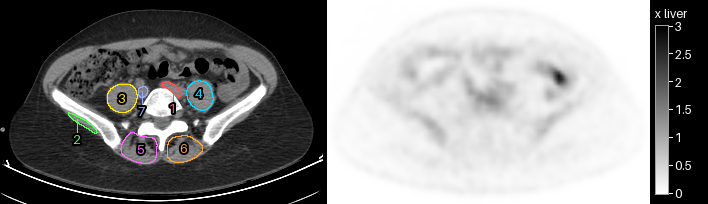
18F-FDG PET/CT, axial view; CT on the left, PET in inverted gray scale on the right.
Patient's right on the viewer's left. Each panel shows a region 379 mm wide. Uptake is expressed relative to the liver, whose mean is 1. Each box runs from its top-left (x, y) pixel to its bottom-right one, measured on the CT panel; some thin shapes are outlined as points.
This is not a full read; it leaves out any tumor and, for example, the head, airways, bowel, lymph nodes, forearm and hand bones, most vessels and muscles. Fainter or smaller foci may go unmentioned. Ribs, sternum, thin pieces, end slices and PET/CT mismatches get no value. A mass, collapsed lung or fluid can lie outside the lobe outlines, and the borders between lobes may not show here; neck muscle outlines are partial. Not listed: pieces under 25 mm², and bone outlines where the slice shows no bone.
Level of the iliac crests.
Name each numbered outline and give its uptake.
1: left iliac vein
2: right gluteus medius
3: right psoas muscle, about 0.3 x liver
4: left psoas muscle, about 0.2 x liver
5: right paraspinal muscles, about 0.3 x liver
6: left paraspinal muscles, about 0.3 x liver
7: right iliac vein
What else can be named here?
Left iliac artery: (178, 87) to (185, 94)
Right iliac artery: (135, 79) to (143, 86)
Left iliac bone: outline (261, 86) (265, 88) (264, 94) (253, 106) (231, 120) (213, 143) (209, 144) (204, 140) (207, 126) (213, 118) (231, 109); about 0.6 x liver
Right iliac bone: outline (55, 90) (109, 122) (119, 138) (116, 147) (112, 148) (106, 143) (101, 133) (87, 120) (61, 106) (52, 95); about 0.7 x liver
Vertebra: (142, 89) to (180, 116) and outline (174, 123) (183, 130) (169, 134) (164, 139) (162, 149) (160, 149) (160, 137) (158, 135) (142, 133) (148, 125) (151, 125) (157, 131) (164, 131); about 1.1 x liver
Further areas of uptake in the abdomen or pelvis: (228, 72) to (236, 82); up to 2.7 x liver.